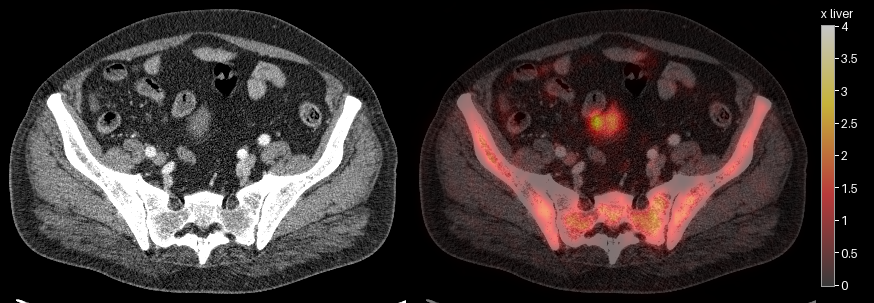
[18F]FDG PET/CT, transverse slice; CT on the left, PET fused with CT on the right.
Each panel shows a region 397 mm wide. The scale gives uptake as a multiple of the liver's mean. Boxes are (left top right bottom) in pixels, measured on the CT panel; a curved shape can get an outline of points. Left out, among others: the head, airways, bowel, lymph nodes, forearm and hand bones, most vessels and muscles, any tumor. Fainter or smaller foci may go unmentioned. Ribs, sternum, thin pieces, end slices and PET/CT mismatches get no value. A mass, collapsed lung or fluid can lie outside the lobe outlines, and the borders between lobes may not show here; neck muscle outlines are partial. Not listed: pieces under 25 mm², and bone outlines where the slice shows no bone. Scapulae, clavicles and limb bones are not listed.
Pelvic level.
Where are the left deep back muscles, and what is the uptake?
At (214 248 239 267); mean uptake 0.2 times the liver's.
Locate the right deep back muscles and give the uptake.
At (168 248 196 267); mean uptake 0.1 times the liver's.
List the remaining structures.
Right iliac vein: (154 153 165 164)
Left gluteus maximus: (257 213 364 270); mean uptake 0.1 times the liver's
Right gluteus medius: outline 35,133 40,134 46,153 67,177 116,209 122,219 119,224 109,224 74,208 51,204 35,192 27,156 29,139; mean uptake 0.2 times the liver's
Right gluteus minimus: outline 46,117 53,120 65,155 97,188 69,175 58,164 44,133; mean uptake 0.2 times the liver's
Left iliac artery: (258 134 270 144)
Right iliac artery: (144 146 154 156)
Left iliac vein: (240 154 256 170)
Left iliopsoas: outline 337,111 340,111 339,122 324,155 313,167 296,175 280,175 264,161 261,151 272,142 287,143 292,154 310,153; mean uptake 0.3 times the liver's
Left hip bone: outline 348,96 359,100 360,107 342,143 339,164 294,200 267,244 258,249 258,222 264,200 271,190 269,179 305,173 323,158; mean uptake 1.2 times the liver's
Left gluteus medius: outline 366,133 376,139 379,148 379,158 367,192 344,207 286,229 286,217 303,200 348,167; mean uptake 0.2 times the liver's
Right hip bone: outline 52,94 59,94 91,155 107,168 136,179 136,193 147,220 147,249 141,249 123,214 103,188 84,175 66,155 60,126 47,105; mean uptake 1.1 times the liver's
Right iliopsoas: (81 128 142 172); mean uptake 0.3 times the liver's
Right gluteus maximus: outline 40,205 125,240 147,257 147,269 131,269 113,259 75,249 52,238 35,218 35,209; mean uptake 0.1 times the liver's
Left gluteus minimus: (341 119 364 168); mean uptake 0.2 times the liver's
Sacrum: (137 179 270 264); mean uptake 1.3 times the liver's
There is also increased uptake at (181 115 192 128) (peak uptake 3.0 times the liver's mean).